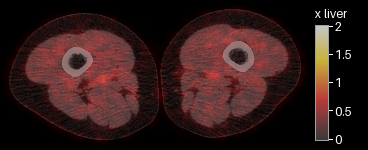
[18F]FDG PET/CT, axial slice; PET fused with CT.
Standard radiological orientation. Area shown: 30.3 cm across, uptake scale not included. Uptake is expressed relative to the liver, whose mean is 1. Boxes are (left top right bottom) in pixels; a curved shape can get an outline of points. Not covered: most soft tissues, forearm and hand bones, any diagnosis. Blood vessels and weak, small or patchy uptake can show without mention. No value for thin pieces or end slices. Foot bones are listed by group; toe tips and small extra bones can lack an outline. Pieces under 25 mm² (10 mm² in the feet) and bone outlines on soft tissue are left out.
Thighs.
[{"structure": "left femur", "location": "(223 41 254 72)", "uptake": "mean uptake 0.1 times the liver's"}, {"structure": "right femur", "location": "(62 46 92 76)", "uptake": "mean uptake 0.1 times the liver's"}]